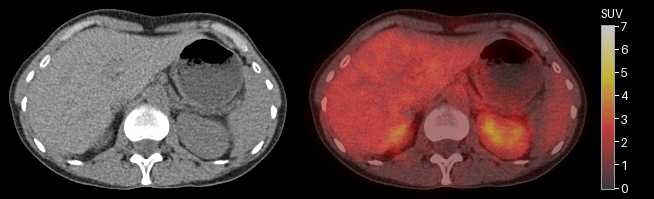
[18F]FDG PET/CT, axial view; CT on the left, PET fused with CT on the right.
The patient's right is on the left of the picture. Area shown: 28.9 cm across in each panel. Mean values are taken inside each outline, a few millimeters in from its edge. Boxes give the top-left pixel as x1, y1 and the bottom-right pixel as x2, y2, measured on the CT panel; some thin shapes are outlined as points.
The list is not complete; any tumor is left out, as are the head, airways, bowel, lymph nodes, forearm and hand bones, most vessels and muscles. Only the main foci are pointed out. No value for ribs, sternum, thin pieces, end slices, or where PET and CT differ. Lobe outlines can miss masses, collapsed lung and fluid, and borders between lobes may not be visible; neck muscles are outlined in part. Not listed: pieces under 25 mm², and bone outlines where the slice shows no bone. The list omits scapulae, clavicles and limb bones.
Abdomen.
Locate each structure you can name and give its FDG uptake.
Structures:
- Left adrenal gland: x1=176 y1=100 x2=185 y2=107
- Right adrenal gland: x1=112 y1=106 x2=120 y2=116
- Left kidney: x1=182 y1=114 x2=228 y2=156; SUVmean 3.3, above the liver
- Liver: x1=29 y1=28 x2=200 y2=153; SUVmean 2.3
- Spleen: x1=229 y1=68 x2=269 y2=155; SUVmean 1.5, below the liver
- Stomach: x1=173 y1=37 x2=242 y2=109; SUVmean 0.9, well below the liver
- Aorta: x1=146 y1=85 x2=168 y2=105; SUVmean 1.9, below the liver
- Inferior vena cava: x1=112 y1=90 x2=137 y2=107
- Left deep back muscles: x1=153 y1=157 x2=212 y2=186; SUVmean 0.8
- Right deep back muscles: x1=86 y1=160 x2=140 y2=184; SUVmean 0.9
- Left psoas: x1=169 y1=126 x2=175 y2=142
- Right psoas: x1=116 y1=130 x2=125 y2=147
- Vertebra: x1=125 y1=112 x2=169 y2=140 and outline 134,155 142,159 150,158 153,155 161,156 161,160 154,161 149,168 147,173 149,183 147,184 142,183 143,174 139,165 130,160
- Right ribs: x1=41 y1=56 x2=49 y2=65 and x1=27 y1=71 x2=32 y2=81 and x1=22 y1=97 x2=26 y2=109 and x1=35 y1=139 x2=43 y2=150 and x1=69 y1=160 x2=80 y2=164
- Left ribs: x1=253 y1=62 x2=260 y2=72 and x1=266 y1=80 x2=271 y2=87 and x1=272 y1=106 x2=275 y2=116 and x1=253 y1=142 x2=263 y2=152 and x1=215 y1=160 x2=228 y2=162
Increased uptake in or close to the left kidney lies at x1=186 y1=123 x2=198 y2=140; peak SUV 4.5 in this picture.